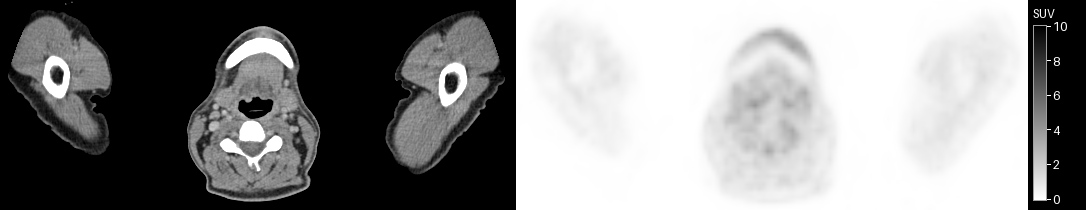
18F-FDG PET/CT, transverse slice; CT on the left, PET in inverted gray scale on the right.
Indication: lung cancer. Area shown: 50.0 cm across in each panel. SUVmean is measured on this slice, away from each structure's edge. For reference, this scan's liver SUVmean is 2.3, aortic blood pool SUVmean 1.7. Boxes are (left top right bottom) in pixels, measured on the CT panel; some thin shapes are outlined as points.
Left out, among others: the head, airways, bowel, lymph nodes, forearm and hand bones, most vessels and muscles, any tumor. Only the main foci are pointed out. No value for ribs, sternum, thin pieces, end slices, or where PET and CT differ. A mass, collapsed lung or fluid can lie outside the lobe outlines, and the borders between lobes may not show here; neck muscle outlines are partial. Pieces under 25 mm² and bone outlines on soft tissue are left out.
Level of the middle cervical spine.
The left humerus is at (439 60 466 106), SUVmean 0.7. The right humerus is at (43 55 69 98), SUVmean 0.7. Cervical vertebrae (parts of two levels): (240 121 263 140) and (268 135 280 143) and (221 138 233 147) and outline 275,143 280,144 280,147 277,150 266,151 257,160 257,167 259,168 259,170 257,170 257,166 254,163 249,165 248,158 244,156 243,154 235,153 234,151 226,151 223,148 224,144 234,144 237,148 239,148 242,151 242,153 244,155 247,155 248,157 256,157 264,149 268,147 268,144.
Focal uptake at the level of the middle of the neck, right of the midline, in front of the spine, at (232 99 247 108): peak SUV 4.1 in this picture. There is a focus of increased uptake at the level of the middle of the neck, over 4 cm in front of the spine (peak SUV 3.7 in this picture), at (254 33 284 49).